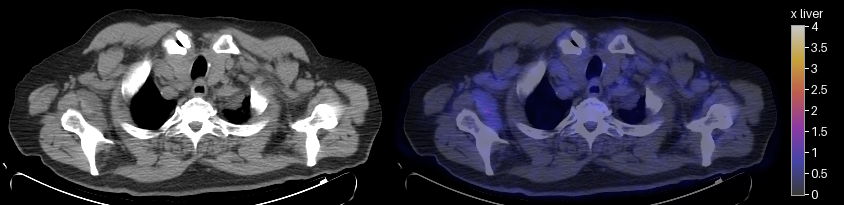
FDG PET/CT, axial slice; CT on the left, PET fused with CT on the right.
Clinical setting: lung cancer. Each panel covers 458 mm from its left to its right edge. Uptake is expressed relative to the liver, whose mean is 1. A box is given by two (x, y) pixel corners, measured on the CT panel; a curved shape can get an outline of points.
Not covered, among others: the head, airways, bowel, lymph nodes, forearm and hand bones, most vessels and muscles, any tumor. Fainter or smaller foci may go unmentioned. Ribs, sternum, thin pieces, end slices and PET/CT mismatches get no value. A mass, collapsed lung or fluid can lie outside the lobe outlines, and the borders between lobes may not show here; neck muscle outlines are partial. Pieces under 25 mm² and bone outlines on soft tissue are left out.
The slice passes through the thoracic inlet.
Outlined structures:
Left upper lobe: (225, 110)-(247, 122) and (242, 98)-(248, 108)
Right upper lobe: (132, 80)-(173, 128); mean uptake 0.2 times the liver's
Left thyroid lobe: (205, 54)-(223, 83); mean uptake 0.3 times the liver's
Right thyroid lobe: (175, 57)-(192, 80)
Left deep back muscles: (201, 135)-(228, 157); mean uptake 0.3 times the liver's
Right deep back muscles: (164, 135)-(191, 160); mean uptake 0.3 times the liver's
Left clavicle: (213, 35)-(239, 53); mean uptake 0.4 times the liver's
Right clavicle: (163, 38)-(186, 54); mean uptake 0.3 times the liver's
Left humerus: (326, 102)-(341, 118)
Left scapula: (292, 104)-(337, 165); mean uptake 0.3 times the liver's
Right scapula: outline (68, 110) (79, 112) (89, 124) (101, 132) (104, 140) (96, 145) (94, 152) (96, 174) (90, 170) (80, 137) (62, 125) (62, 118); mean uptake 0.3 times the liver's
Sternum: (175, 32)-(187, 46)
Vertebrae (parts of two levels): (182, 98)-(212, 117) and (166, 116)-(226, 137) and (192, 135)-(201, 145); mean uptake 0.6 times the liver's
Right ribs: (122, 62)-(149, 97) and (160, 108)-(180, 131) and (125, 124)-(157, 138)
Left ribs: (250, 90)-(266, 112) and (215, 117)-(262, 135)